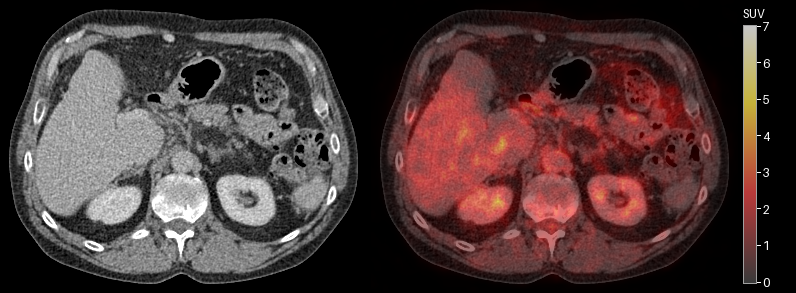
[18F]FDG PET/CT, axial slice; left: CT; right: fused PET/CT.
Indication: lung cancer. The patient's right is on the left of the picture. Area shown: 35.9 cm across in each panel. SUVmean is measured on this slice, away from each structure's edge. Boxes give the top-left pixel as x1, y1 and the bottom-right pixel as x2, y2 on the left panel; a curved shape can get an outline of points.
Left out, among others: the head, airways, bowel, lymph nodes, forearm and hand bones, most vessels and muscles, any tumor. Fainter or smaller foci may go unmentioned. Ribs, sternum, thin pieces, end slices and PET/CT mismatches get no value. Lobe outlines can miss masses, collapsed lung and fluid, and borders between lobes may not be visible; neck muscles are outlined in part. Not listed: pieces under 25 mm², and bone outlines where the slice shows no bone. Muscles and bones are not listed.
Abdominal level.
[{"structure": "left adrenal gland", "location": "x1=207 y1=147 x2=228 y2=163"}, {"structure": "right adrenal gland", "location": "x1=124 y1=164 x2=145 y2=177"}, {"structure": "left kidney", "location": "x1=217 y1=175 x2=274 y2=224", "uptake": "SUVmean about 2.2"}, {"structure": "right kidney", "location": "x1=87 y1=187 x2=140 y2=223", "uptake": "SUVmean about 2.7"}, {"structure": "liver", "location": "x1=35 y1=50 x2=163 y2=217", "uptake": "SUVmean about 2.0"}, {"structure": "pancreas", "location": "outline 195,104 223,105 231,118 231,135 242,142 242,149 227,151 229,135 218,131 208,118 195,120 187,115 189,107 and x1=243 y1=153 x2=249 y2=158", "uptake": "SUVmean about 1.6"}, {"structure": "spleen", "location": "x1=290 y1=173 x2=328 y2=212"}, {"structure": "stomach", "location": "x1=167 y1=56 x2=226 y2=103", "uptake": "SUVmean about 0.2"}, {"structure": "aorta", "location": "x1=170 y1=150 x2=194 y2=172", "uptake": "SUVmean about 2.0"}, {"structure": "inferior vena cava", "location": "x1=135 y1=141 x2=162 y2=164", "uptake": "SUVmean about 1.6"}, {"structure": "portal and splenic vein", "location": "x1=115 y1=108 x2=149 y2=126 and x1=203 y1=119 x2=211 y2=126", "uptake": "SUVmean about 1.1"}]
On PET there is increased uptake at x1=124 y1=199 x2=129 y2=203, in or next to the right kidney (peak SUV 4.7 in this picture).